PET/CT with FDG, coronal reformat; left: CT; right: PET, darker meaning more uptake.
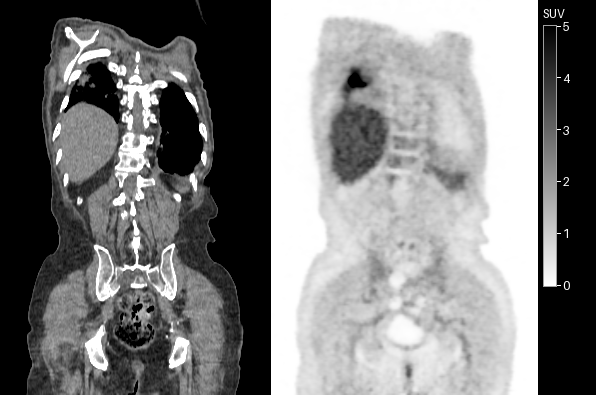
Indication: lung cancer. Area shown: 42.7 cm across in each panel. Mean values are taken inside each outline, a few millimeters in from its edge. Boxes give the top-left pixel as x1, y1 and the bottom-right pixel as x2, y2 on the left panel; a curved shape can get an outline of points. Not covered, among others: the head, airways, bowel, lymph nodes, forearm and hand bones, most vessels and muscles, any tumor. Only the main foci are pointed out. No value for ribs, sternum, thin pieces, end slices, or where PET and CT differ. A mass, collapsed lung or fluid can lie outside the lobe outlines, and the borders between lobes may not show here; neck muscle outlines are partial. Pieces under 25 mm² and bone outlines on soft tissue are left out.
The plane lies in the back part of the trunk.
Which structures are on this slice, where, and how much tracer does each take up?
On this slice:
Liver: x1=60 y1=104 x2=116 y2=183; SUVmean 3.5
Left lower lobe: x1=156 y1=83 x2=201 y2=175; SUVmean 1.1
Right lower lobe: x1=79 y1=61 x2=118 y2=120 and x1=67 y1=97 x2=72 y2=106; SUVmean 1.8
Spleen: x1=178 y1=188 x2=187 y2=192
Left deep back muscles: x1=137 y1=190 x2=175 y2=261 and x1=139 y1=54 x2=156 y2=82; SUVmean 1.2
Right deep back muscles: x1=92 y1=211 x2=132 y2=262 and x1=117 y1=49 x2=133 y2=74; SUVmean 1.1
Left gluteus maximus: x1=183 y1=269 x2=223 y2=394; SUVmean 1.2
Right gluteus maximus: x1=45 y1=270 x2=86 y2=345 and x1=61 y1=374 x2=78 y2=394; SUVmean 1.2
Left gluteus medius: x1=174 y1=253 x2=186 y2=287; SUVmean 1.2
Right gluteus medius: x1=86 y1=255 x2=97 y2=285; SUVmean 1.4
Right psoas: x1=104 y1=176 x2=113 y2=197
Left ilium: x1=160 y1=244 x2=176 y2=299; SUVmean 1.9
Left ischium: x1=169 y1=337 x2=188 y2=368; SUVmean 0.8
Left hip bone: x1=170 y1=325 x2=173 y2=331
Right ilium: x1=93 y1=244 x2=112 y2=299; SUVmean 2.0
Right ischium: x1=85 y1=325 x2=107 y2=369; SUVmean 0.8
Sacrum: outline 136,258 137,264 142,267 145,265 148,265 149,269 157,267 158,280 165,286 163,294 149,282 144,270 136,266 133,269 127,269 129,278 121,282 118,289 113,294 110,294 108,284 115,278 115,267 120,267 121,269 125,265 132,267 136,262 and x1=131 y1=277 x2=146 y2=287; SUVmean 1.4
Right scapula: outline 66,28 69,28 77,39 84,42 91,39 97,32 91,43 81,49 66,80 64,80 66,68 79,52 78,44 74,39 67,36
Vertebrae (parts of 13 levels): x1=136 y1=53 x2=138 y2=60 and x1=117 y1=65 x2=125 y2=74 and x1=134 y1=67 x2=137 y2=73 and x1=128 y1=75 x2=141 y2=83 and x1=123 y1=84 x2=153 y2=97 and x1=128 y1=97 x2=132 y2=108 and x1=142 y1=97 x2=149 y2=108 and x1=143 y1=112 x2=147 y2=129 and x1=127 y1=116 x2=132 y2=131 and x1=120 y1=133 x2=146 y2=152 and x1=115 y1=153 x2=143 y2=171 and x1=115 y1=172 x2=126 y2=187 and x1=137 y1=176 x2=153 y2=187 and x1=137 y1=190 x2=143 y2=197 and x1=112 y1=193 x2=124 y2=204 and x1=135 y1=195 x2=138 y2=199 and x1=130 y1=202 x2=135 y2=215 and x1=121 y1=214 x2=123 y2=217 and x1=133 y1=221 x2=138 y2=234 and x1=132 y1=237 x2=138 y2=245 and x1=133 y1=246 x2=136 y2=252; SUVmean 2.1
Right ribs: x1=78 y1=49 x2=109 y2=62 and x1=109 y1=61 x2=117 y2=71 and x1=68 y1=72 x2=79 y2=83 and x1=117 y1=79 x2=122 y2=87 and x1=121 y1=95 x2=125 y2=104 and x1=60 y1=97 x2=67 y2=111 and x1=122 y1=112 x2=126 y2=120 and x1=53 y1=125 x2=58 y2=139 and x1=56 y1=149 x2=59 y2=164 and x1=64 y1=174 x2=66 y2=185 and x1=77 y1=198 x2=81 y2=203
Left ribs: x1=171 y1=72 x2=185 y2=82 and x1=153 y1=81 x2=165 y2=87 and x1=186 y1=93 x2=197 y2=111 and x1=150 y1=95 x2=157 y2=103 and x1=149 y1=114 x2=155 y2=122 and x1=199 y1=125 x2=206 y2=141 and x1=147 y1=137 x2=152 y2=143 and x1=201 y1=153 x2=205 y2=164 and x1=145 y1=160 x2=148 y2=166 and x1=190 y1=174 x2=196 y2=190 and x1=175 y1=195 x2=180 y2=201
Focal uptake in the chest, right of the midline, next to the right lower lobe and a right rib, at x1=77 y1=72 x2=94 y2=87: peak above SUV 5, the top of the scale.